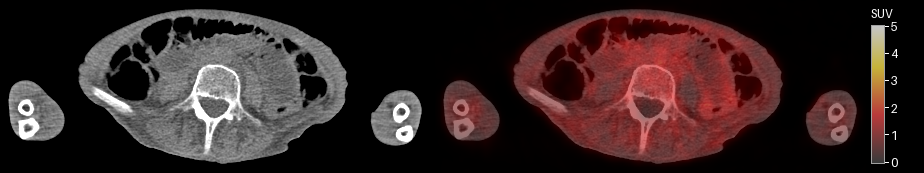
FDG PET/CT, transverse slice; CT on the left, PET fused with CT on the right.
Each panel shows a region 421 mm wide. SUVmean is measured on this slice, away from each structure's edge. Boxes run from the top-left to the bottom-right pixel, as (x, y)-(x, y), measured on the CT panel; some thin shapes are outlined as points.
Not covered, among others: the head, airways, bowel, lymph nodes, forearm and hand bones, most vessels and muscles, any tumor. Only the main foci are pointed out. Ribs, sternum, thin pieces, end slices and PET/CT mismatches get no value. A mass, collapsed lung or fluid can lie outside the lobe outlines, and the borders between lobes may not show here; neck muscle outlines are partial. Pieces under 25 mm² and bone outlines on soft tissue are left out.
Level of the iliac crests.
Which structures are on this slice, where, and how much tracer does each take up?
Anatomy and uptake:
Aorta: (216, 47)-(230, 59)
Left paraspinal muscles: (216, 123)-(270, 159); mean SUV 0.9
Right paraspinal muscles: (148, 113)-(202, 154); mean SUV 0.9
Left psoas muscle: (245, 72)-(261, 106); mean SUV 0.6
Right psoas muscle: (156, 66)-(190, 100); mean SUV 0.9
Right iliac bone: outline (92, 86) (98, 87) (103, 92) (127, 104) (133, 111) (120, 111) (115, 106) (109, 105) (92, 92)
Vertebra: outline (205, 66) (224, 66) (236, 73) (239, 103) (245, 112) (259, 121) (256, 123) (247, 117) (237, 119) (235, 115) (232, 119) (223, 117) (213, 129) (207, 152) (205, 121) (196, 114) (193, 106) (185, 109) (176, 106) (191, 94) (199, 70); mean SUV 1.4